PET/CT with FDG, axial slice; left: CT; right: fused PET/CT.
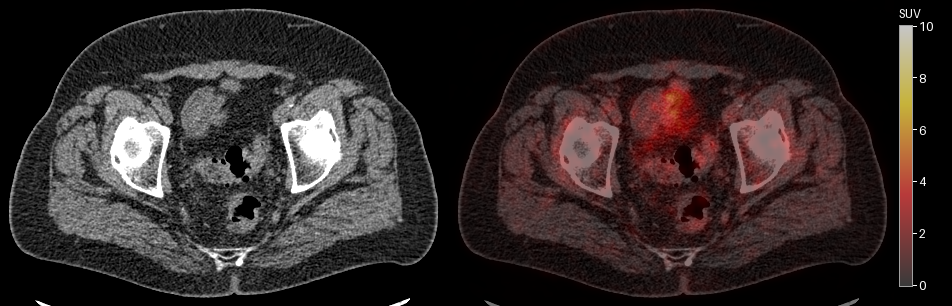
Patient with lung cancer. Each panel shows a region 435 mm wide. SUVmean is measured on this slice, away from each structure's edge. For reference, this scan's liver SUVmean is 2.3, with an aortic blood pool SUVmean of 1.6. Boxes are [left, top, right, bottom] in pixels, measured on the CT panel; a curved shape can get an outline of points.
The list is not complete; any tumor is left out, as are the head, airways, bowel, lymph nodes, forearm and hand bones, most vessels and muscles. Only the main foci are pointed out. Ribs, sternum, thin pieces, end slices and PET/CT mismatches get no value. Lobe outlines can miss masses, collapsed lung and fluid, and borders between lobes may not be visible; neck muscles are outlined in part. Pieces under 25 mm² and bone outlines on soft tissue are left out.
The slice passes through the pelvis.
[{"structure": "urinary bladder", "location": "[227, 85, 235, 89]"}, {"structure": "left external iliac or femoral artery", "location": "[284, 96, 296, 107]"}, {"structure": "right external iliac or femoral artery", "location": "[152, 98, 162, 109]"}, {"structure": "left external iliac or femoral vein", "location": "[274, 104, 288, 123]"}, {"structure": "right external iliac or femoral vein", "location": "[158, 107, 173, 123]"}, {"structure": "left gluteus maximus", "location": "[255, 179, 399, 267]", "uptake": "SUVmean 0.6"}, {"structure": "right gluteus maximus", "location": "[52, 191, 200, 274]", "uptake": "SUVmean 0.6"}, {"structure": "left gluteus medius", "location": "[352, 122, 390, 186]", "uptake": "SUVmean 0.9"}, {"structure": "right gluteus medius", "location": "[53, 136, 94, 192]", "uptake": "SUVmean 0.9"}, {"structure": "left gluteus minimus", "location": "outline 358,113 365,118 365,135 356,163 348,175 327,183 343,155 351,135 352,119", "uptake": "SUVmean 1.1"}, {"structure": "right gluteus minimus", "location": "[86, 130, 122, 186]", "uptake": "SUVmean 1.1"}, {"structure": "left iliopsoas", "location": "[292, 85, 350, 117]", "uptake": "SUVmean 0.8"}, {"structure": "right iliopsoas", "location": "[106, 91, 157, 120]", "uptake": "SUVmean 0.9"}, {"structure": "left ilium and acetabulum", "location": "[280, 110, 340, 192]", "uptake": "SUVmean 1.2"}, {"structure": "right ilium and acetabulum", "location": "[110, 118, 169, 197]", "uptake": "SUVmean 1.0"}, {"structure": "sacrum", "location": "[200, 247, 251, 269]", "uptake": "SUVmean 0.5"}]
Further areas of uptake in the abdomen or pelvis: [216, 91, 232, 106] and [218, 107, 229, 120]; highest among them: peak SUV 5.0 in this picture.